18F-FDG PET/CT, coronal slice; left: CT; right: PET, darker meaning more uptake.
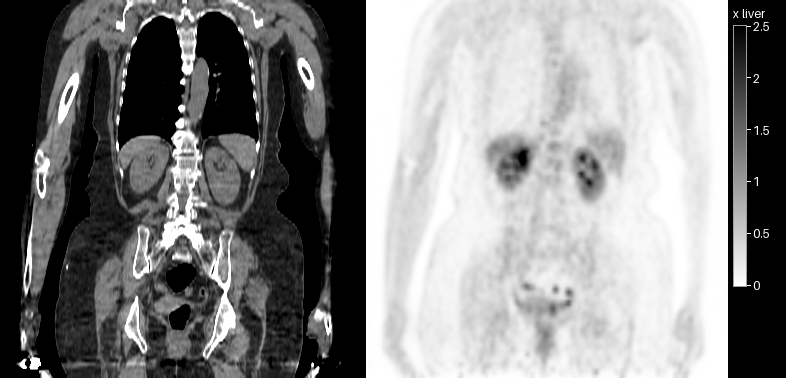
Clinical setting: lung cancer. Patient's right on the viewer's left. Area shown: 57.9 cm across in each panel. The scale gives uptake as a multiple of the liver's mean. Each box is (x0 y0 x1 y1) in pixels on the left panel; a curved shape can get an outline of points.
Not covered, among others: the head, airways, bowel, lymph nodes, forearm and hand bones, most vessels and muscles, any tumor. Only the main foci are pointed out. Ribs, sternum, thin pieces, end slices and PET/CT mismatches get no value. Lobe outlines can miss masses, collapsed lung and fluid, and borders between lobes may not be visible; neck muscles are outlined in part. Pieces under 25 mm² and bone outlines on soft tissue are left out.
The plane lies in the back part of the trunk.
[{"structure": "left kidney", "location": "(205 147 240 202)", "uptake": "mean uptake 1.3 times the liver's"}, {"structure": "right kidney", "location": "(130 144 168 193)", "uptake": "mean uptake 1.5 times the liver's"}, {"structure": "liver", "location": "(119 137 158 168)", "uptake": "mean uptake on this slice 1.1 times the whole liver's mean"}, {"structure": "left lower lobe", "location": "(196 22 257 140)", "uptake": "mean uptake 0.3 times the liver's"}, {"structure": "right lower lobe", "location": "(119 50 181 146)", "uptake": "mean uptake 0.2 times the liver's"}, {"structure": "left upper lobe", "location": "(201 12 248 68)", "uptake": "mean uptake 0.2 times the liver's"}, {"structure": "right upper lobe", "location": "(128 19 179 71)", "uptake": "mean uptake 0.2 times the liver's"}, {"structure": "spleen", "location": "(219 134 255 171)", "uptake": "mean uptake 0.8 times the liver's"}, {"structure": "aorta", "location": "(189 56 208 121)", "uptake": "mean uptake 0.8 times the liver's"}, {"structure": "left deep back muscles", "location": "(188 0 203 11) and (201 219 217 227)", "uptake": "mean uptake 0.4 times the liver's"}, {"structure": "right deep back muscles", "location": "(166 0 181 15) and (146 219 162 230)", "uptake": "mean uptake 0.4 times the liver's"}, {"structure": "left gluteus maximus", "location": "(248 278 266 321)", "uptake": "mean uptake 0.2 times the liver's"}, {"structure": "right gluteus maximus", "location": "(94 256 118 321)", "uptake": "mean uptake 0.4 times the liver's"}, {"structure": "left gluteus medius", "location": "(232 237 255 296)", "uptake": "mean uptake 0.3 times the liver's"}, {"structure": "right gluteus medius", "location": "(122 231 137 283)", "uptake": "mean uptake 0.4 times the liver's"}, {"structure": "left psoas", "location": "(199 175 209 199)"}, {"structure": "right psoas", "location": "(159 172 170 199)"}, {"structure": "left ilium, acetabulum and ischium", "location": "outline 222,231 232,231 229,244 230,283 226,291 226,299 232,306 235,324 234,327 228,328 222,340 219,340 207,358 204,358 204,347 210,343 213,336 221,297 224,296 224,287 220,286 218,281 212,277 215,262 218,258 218,250 220,249 219,237", "uptake": "mean uptake 0.5 times the liver's"}, {"structure": "right ilium", "location": "(133 225 148 277)", "uptake": "mean uptake 0.6 times the liver's"}, {"structure": "right hip bone", "location": "(125 297 146 352)", "uptake": "mean uptake 0.6 times the liver's"}, {"structure": "sacrum", "location": "(192 241 215 274) and (148 237 173 271) and (172 250 191 261)", "uptake": "mean uptake 0.5 times the liver's"}, {"structure": "left humerus", "location": "(298 59 313 90)", "uptake": "mean uptake 0.2 times the liver's"}, {"structure": "right humerus", "location": "(58 72 77 124) and (35 150 49 168)", "uptake": "mean uptake 0.2 times the liver's"}, {"structure": "left scapula", "location": "outline 226,0 239,0 239,2 243,3 244,6 249,6 250,9 253,9 255,18 261,19 262,24 260,27 256,27 254,24 254,16 249,8 242,8 241,5 235,5 234,2 226,2"}, {"structure": "right scapula", "location": "outline 126,0 155,0 155,2 136,2 135,5 130,5 127,11 124,12 124,27 123,30 121,30 120,27 117,27 117,22 122,21 123,12 127,5"}, {"structure": "vertebrae (parts of 14 levels)", "location": "(182 0 186 2) and (181 6 190 15) and (171 12 182 21) and (189 12 199 21) and (180 28 195 43) and (180 44 195 58) and (183 56 192 71) and (185 72 188 74) and (182 128 192 136) and (176 137 198 155) and (174 156 198 174) and (174 175 196 190) and (167 194 177 218) and outline 190,194 192,194 193,197 198,197 198,199 202,200 202,202 206,203 206,205 191,205 188,209 190,212 190,218 186,218 186,203 188,202 and (167 206 171 218) and (191 209 196 218) and (167 216 197 233) and (164 225 166 230) and (166 228 198 240)", "uptake": "mean uptake 0.7 times the liver's"}, {"structure": "right ribs", "location": "(161 12 171 18) and (140 19 150 27) and (131 37 135 46) and (126 53 129 61) and (123 69 126 77) and (122 81 124 90) and (119 97 121 105) and (117 116 118 124) and (116 141 118 149) and (120 169 121 177)"}, {"structure": "left ribs", "location": "(199 9 209 11) and (211 9 234 21) and (238 28 242 33) and (244 41 248 49) and (249 59 253 68) and (251 75 254 83) and (253 91 255 102) and (256 112 258 121) and (256 141 258 152) and (251 169 254 174)"}]
Increased uptake in or close to the left kidney lies at (215 156 217 158) and (221 181 225 183); highest among them: peak uptake 2.4 times the liver's mean. Increased uptake in or close to the right kidney lies at (149 150 160 168); peak above 2.5 times the liver's mean, the top of the scale.